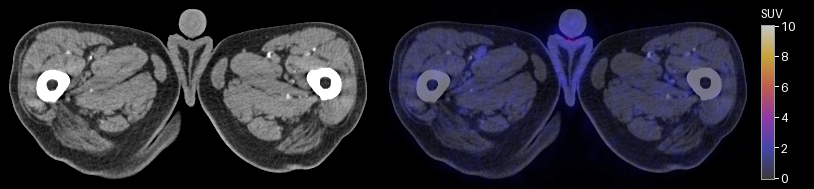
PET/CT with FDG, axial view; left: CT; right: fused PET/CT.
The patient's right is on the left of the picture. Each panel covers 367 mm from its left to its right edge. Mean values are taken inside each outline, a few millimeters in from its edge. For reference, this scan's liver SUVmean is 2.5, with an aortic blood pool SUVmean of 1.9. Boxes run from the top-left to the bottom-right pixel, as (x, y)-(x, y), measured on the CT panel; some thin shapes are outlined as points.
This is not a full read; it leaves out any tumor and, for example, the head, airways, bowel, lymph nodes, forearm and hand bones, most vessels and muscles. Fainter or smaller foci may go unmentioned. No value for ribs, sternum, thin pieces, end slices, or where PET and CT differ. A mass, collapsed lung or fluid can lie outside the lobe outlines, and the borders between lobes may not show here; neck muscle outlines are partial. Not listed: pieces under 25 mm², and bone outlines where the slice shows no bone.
Level of the upper thighs, below the pelvic bones.
Outlined structures:
- Left gluteus maximus: (292, 136)-(308, 144)
- Right gluteus maximus: (61, 123)-(105, 148); SUVmean 0.5
- Left femur: (307, 67)-(341, 99); SUVmean 0.4
- Right femur: (36, 69)-(69, 101); SUVmean 0.6